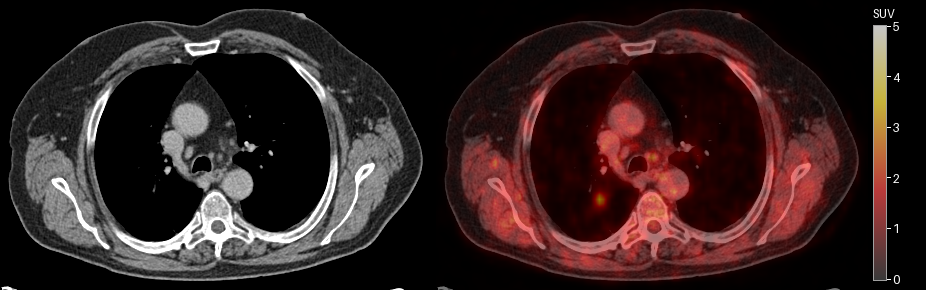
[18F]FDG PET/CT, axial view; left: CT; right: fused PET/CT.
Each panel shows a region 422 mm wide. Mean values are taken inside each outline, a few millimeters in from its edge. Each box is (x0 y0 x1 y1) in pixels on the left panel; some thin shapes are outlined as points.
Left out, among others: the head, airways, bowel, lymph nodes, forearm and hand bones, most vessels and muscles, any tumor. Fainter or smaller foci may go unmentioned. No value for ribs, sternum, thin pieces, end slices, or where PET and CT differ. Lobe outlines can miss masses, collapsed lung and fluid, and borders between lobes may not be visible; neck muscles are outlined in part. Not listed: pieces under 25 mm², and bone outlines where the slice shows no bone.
The slice passes through the chest.
On this slice:
- Left lower lobe: (241 186 323 229); SUVmean 0.4
- Left upper lobe: (193 55 328 194); SUVmean 0.4
- Right upper lobe: (95 64 200 240); SUVmean 0.4
- Aorta: (173 104 208 135) and (223 167 252 198); SUVmean 1.5
- Left deep back muscles: (224 241 260 257); SUVmean 0.9
- Right deep back muscles: (181 243 212 263); SUVmean 1.1
- Left scapula: outline 369,163 373,164 373,168 359,183 357,197 350,213 334,230 329,241 322,243 349,210 355,196 355,175 363,165
- Right scapula: outline 58,177 66,182 83,220 96,230 107,247 82,225 72,200 52,183 52,179
- Sternum: (185 40 219 55)
- Vertebrae (parts of two levels): (186 192 252 248) and (215 241 222 255); SUVmean 1.9
- Right ribs: outline 107,92 105,105 95,129 94,141 87,146 87,132 93,109 96,102 and outline 197,213 199,225 179,248 143,251 116,234 123,233 143,243 162,243 182,232
- Left ribs: outline 289,58 319,84 325,98 320,100 317,93 292,65 and outline 334,159 336,178 328,205 305,234 291,242 264,240 236,221 235,214 251,228 269,233 288,233 302,226 326,191